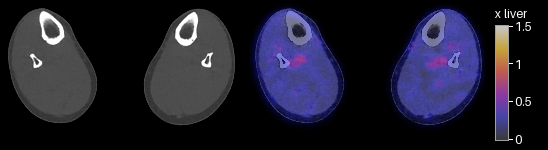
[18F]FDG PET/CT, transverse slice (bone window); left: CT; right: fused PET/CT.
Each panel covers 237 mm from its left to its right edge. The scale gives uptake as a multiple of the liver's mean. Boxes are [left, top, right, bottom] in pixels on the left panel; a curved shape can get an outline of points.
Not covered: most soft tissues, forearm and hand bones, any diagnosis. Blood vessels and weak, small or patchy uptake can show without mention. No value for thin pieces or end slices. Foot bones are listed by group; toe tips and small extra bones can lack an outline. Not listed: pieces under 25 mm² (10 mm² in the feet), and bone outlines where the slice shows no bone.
Lower legs.
[{"structure": "left fibula", "location": "[201, 51, 213, 67]"}, {"structure": "right fibula", "location": "[29, 53, 42, 67]"}, {"structure": "left tibia", "location": "[175, 11, 199, 46]", "uptake": "mean uptake 0.1 times the liver's"}, {"structure": "right tibia", "location": "[39, 10, 65, 46]", "uptake": "mean uptake 0.1 times the liver's"}]